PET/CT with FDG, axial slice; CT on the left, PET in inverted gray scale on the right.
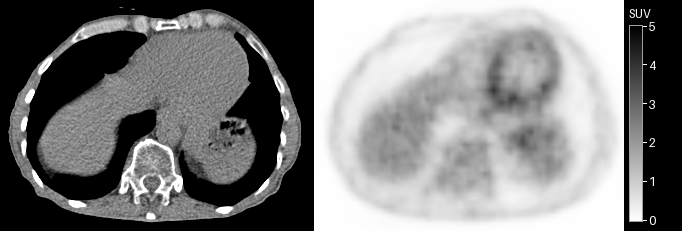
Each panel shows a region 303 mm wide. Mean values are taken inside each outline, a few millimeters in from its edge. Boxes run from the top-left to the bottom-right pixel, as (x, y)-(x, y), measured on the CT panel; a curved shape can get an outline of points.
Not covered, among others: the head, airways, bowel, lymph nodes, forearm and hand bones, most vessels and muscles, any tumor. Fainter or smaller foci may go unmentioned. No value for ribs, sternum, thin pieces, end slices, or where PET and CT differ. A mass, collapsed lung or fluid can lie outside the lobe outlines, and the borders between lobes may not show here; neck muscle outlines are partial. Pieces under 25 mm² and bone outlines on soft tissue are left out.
Lower chest and upper abdomen.
| Structure | Location | Uptake |
|---|---|---|
| liver | (40, 75)-(145, 174) | SUVmean 2.1 |
| left lower lobe | outline (254, 81) (273, 81) (279, 94) (282, 120) (273, 170) (256, 190) (228, 205) (192, 196) (184, 187) (180, 158) (192, 177) (215, 186) (237, 183) (254, 167) (257, 135) (245, 117) (229, 113) | SUVmean 0.4 |
| right lower lobe | outline (80, 67) (97, 69) (100, 77) (60, 103) (42, 124) (34, 142) (34, 153) (46, 174) (67, 180) (94, 180) (111, 167) (126, 120) (150, 113) (153, 125) (132, 141) (118, 180) (109, 191) (95, 197) (74, 199) (58, 193) (38, 176) (27, 153) (26, 136) (29, 109) (42, 78) | SUVmean 0.6 |
| right middle lobe | (45, 32)-(143, 74) | SUVmean 0.3 |
| left upper lobe | (240, 38)-(272, 81) | - |
| spleen | (203, 140)-(254, 182) | SUVmean 1.8 |
| stomach | (186, 115)-(250, 162) | SUVmean 2.4 |
| myocardium | outline (221, 38) (228, 38) (239, 47) (248, 67) (240, 93) (225, 110) (217, 108) (217, 104) (230, 97) (241, 83) (240, 61) (233, 51) (225, 46) (214, 48) (206, 57) (200, 76) (194, 82) (191, 80) (195, 58) (207, 44) | SUVmean 1.7 |
| left ventricle | (201, 47)-(240, 99) | SUVmean 1.7 |
| right ventricle | (135, 34)-(223, 93) | SUVmean 1.8 |
| aorta | (155, 118)-(180, 143) | SUVmean 1.3 |
| inferior vena cava | (121, 95)-(148, 113) | SUVmean 1.4 |
| left deep back muscles | (158, 198)-(210, 219) | SUVmean 0.7 |
| right deep back muscles | (98, 197)-(145, 216) | SUVmean 0.7 |
| sternum | (152, 20)-(186, 29) | - |
| vertebrae (parts of two levels) | (127, 138)-(176, 203) and (146, 214)-(154, 219) | SUVmean 1.8 |
| right ribs | (74, 31)-(82, 40) and (40, 58)-(51, 73) and (26, 89)-(34, 102) and (21, 117)-(26, 130) and (21, 140)-(25, 154) and (32, 169)-(42, 185) and (120, 178)-(129, 191) and (69, 200)-(83, 207) | - |
| left ribs | (250, 40)-(265, 56) and (274, 75)-(283, 91) and (281, 106)-(288, 119) and (281, 132)-(285, 143) and (277, 152)-(282, 167) and (257, 178)-(268, 193) and (174, 180)-(181, 190) and (217, 206)-(231, 213) | - |